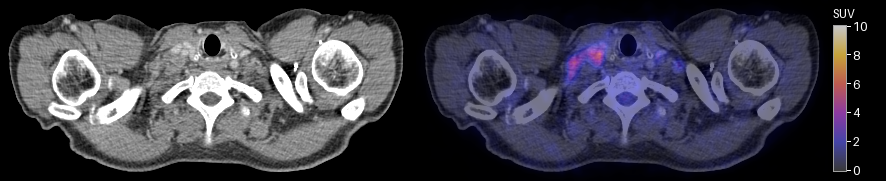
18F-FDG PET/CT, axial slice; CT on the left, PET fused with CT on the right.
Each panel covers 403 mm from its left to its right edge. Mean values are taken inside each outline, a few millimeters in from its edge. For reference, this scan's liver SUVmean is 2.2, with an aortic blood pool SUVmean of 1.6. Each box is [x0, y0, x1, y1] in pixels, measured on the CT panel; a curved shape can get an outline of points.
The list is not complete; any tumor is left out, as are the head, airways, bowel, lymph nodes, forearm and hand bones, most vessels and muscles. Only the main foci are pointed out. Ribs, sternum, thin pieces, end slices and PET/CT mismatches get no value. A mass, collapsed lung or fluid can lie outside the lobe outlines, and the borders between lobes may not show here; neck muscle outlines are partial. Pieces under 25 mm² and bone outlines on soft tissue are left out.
The slice passes through the lower neck.
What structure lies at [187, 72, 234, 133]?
Vertebra, SUVmean 1.5.
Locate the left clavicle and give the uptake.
Outline 272,64 276,64 286,75 305,107 304,110 295,109 281,94 271,73; SUVmean 0.5.
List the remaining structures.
Right clavicle: [91, 87, 140, 122]; SUVmean 0.6
Left rib: [231, 80, 260, 102]
Left scapula: [342, 97, 363, 120] and [295, 73, 313, 106]; SUVmean 0.6
Right scapula: [49, 102, 81, 119]; SUVmean 0.4
Right rib: [163, 78, 191, 102]
Right thyroid lobe: [185, 43, 195, 60]
Right deep back muscles (part): [174, 109, 202, 137]; SUVmean 0.8
Left deep back muscles (part): [217, 112, 244, 139]; SUVmean 0.8
Right humerus: [52, 50, 100, 105]; SUVmean 0.5
Left humerus: [312, 40, 362, 95]; SUVmean 0.4
Left thyroid lobe: [229, 48, 237, 63]
A focus of increased uptake lies in the lower neck, right of the midline, next to the right thyroid lobe, at [169, 48, 186, 64]; peak SUV 5.5 in this picture. There is a focus of increased uptake in the lower neck, far right of the midline (peak SUV 4.8 in this picture), at [153, 56, 165, 77].